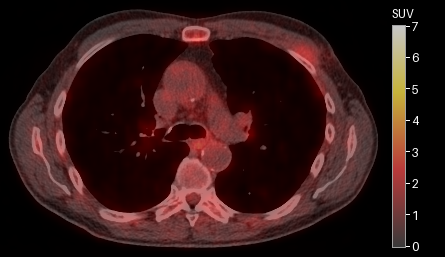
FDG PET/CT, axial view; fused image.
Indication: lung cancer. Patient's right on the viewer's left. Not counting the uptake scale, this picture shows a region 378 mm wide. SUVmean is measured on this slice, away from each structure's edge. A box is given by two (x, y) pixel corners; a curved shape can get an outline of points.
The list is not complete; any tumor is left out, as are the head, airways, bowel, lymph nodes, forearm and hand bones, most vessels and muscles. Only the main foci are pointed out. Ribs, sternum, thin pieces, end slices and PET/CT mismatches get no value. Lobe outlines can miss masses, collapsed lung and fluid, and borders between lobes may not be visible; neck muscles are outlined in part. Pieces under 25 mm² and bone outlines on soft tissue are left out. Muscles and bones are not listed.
Chest.
[{"structure": "left lower lobe", "location": "(216, 152)-(300, 212)", "uptake": "SUVmean about 0.5"}, {"structure": "right lower lobe", "location": "outline (179, 142) (186, 144) (187, 152) (173, 173) (169, 192) (160, 202) (140, 211) (118, 211) (101, 202) (158, 186) (167, 174) (171, 155)", "uptake": "SUVmean about 0.7"}, {"structure": "left upper lobe", "location": "(211, 38)-(324, 182)", "uptake": "SUVmean about 0.4"}, {"structure": "right upper lobe", "location": "(64, 35)-(184, 200)", "uptake": "SUVmean about 0.5"}, {"structure": "aorta", "location": "(164, 61)-(206, 101) and (201, 141)-(230, 171)", "uptake": "SUVmean about 1.5"}, {"structure": "pulmonary artery", "location": "(208, 99)-(237, 138)", "uptake": "SUVmean about 1.5"}]